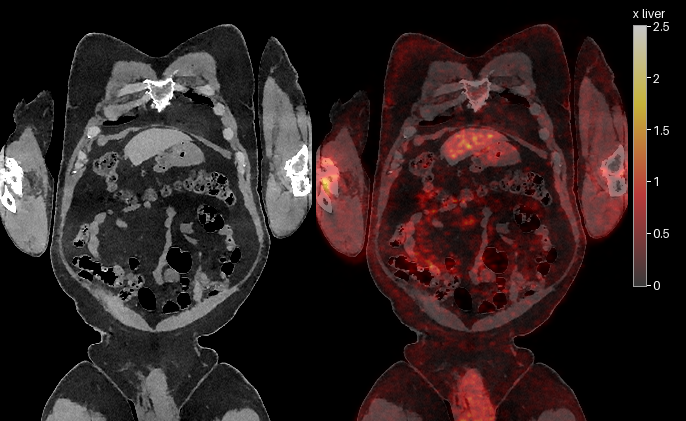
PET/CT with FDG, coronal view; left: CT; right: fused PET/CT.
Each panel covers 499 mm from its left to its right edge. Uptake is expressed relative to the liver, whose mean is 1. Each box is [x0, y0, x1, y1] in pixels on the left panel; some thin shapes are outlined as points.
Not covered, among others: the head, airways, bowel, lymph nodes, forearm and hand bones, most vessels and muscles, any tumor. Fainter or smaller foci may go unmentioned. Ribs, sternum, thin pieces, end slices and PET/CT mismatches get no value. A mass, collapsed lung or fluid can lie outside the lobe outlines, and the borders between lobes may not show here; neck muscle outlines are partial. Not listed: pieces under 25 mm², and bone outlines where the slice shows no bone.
The plane lies in the front part of the trunk.
Liver [123, 127, 190, 164]: mean uptake on this slice 0.8 times the whole liver's mean. Right middle lobe at [105, 115, 131, 123]. Left upper lobe at [189, 92, 211, 103]. Stomach, [152, 141, 203, 170], mean uptake 0.5 times the liver's. Left humerus, [285, 145, 308, 174], mean uptake 0.2 times the liver's. Right humerus, [5, 156, 17, 170], mean uptake 1.0 times the liver's. Sternum at [149, 76, 173, 110].